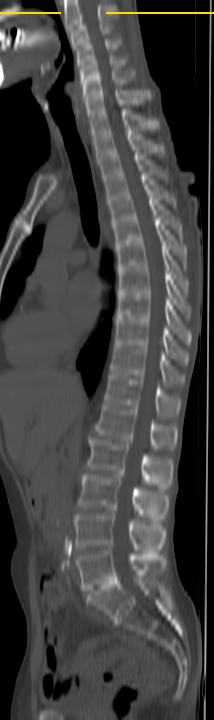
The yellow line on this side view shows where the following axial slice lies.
Level: C2.
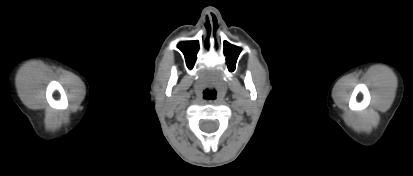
Axial CT, soft-tissue window.
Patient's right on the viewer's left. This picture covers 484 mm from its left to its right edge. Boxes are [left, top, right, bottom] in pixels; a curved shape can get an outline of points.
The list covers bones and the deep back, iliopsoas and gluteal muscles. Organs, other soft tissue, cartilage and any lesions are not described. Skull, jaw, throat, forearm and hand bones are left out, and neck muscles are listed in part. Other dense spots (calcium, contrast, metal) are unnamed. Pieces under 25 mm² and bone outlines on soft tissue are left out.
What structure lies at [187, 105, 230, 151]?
C2 vertebra.
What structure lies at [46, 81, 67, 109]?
Right humerus.
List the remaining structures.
Left humerus: [349, 85, 369, 110]